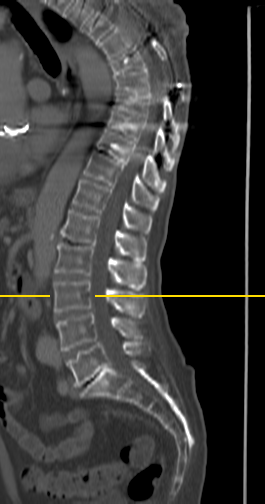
The yellow line on this side view shows where the following axial slice lies.
The slice is at L3.
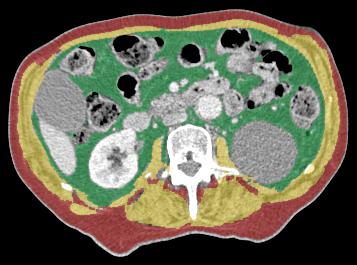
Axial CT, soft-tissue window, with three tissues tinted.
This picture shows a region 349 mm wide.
Tissue areas on this L3 slice:
Yellow: skeletal muscle, 125 cm²
Green: visceral fat, 126 cm²
Red: subcutaneous fat, 108 cm²